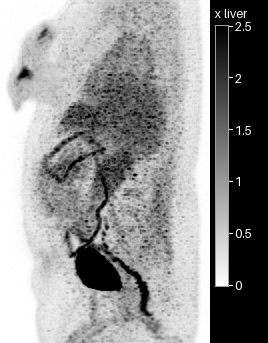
MIP of an FDG PET scan, lateral view, front of the body on the left, from the shoulders to the upper thighs; darker means more uptake.
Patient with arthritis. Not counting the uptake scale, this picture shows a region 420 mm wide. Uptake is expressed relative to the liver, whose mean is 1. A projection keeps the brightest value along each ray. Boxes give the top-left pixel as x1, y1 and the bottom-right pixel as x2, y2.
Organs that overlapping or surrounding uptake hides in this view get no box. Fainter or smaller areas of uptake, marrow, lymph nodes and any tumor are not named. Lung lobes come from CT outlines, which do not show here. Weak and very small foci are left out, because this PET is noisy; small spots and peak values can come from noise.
| Structure | Location | Uptake |
|---|---|---|
| heart | x1=77 y1=51 x2=140 y2=104 | peak above the display maximum of 2.5 x liver |
| liver | x1=56 y1=69 x2=170 y2=160 | around 1.6 on the scale as projected |
| bladder | x1=74 y1=243 x2=139 y2=294 | peak above the display maximum of 2.5 x liver |
| kidney region | x1=89 y1=141 x2=139 y2=201 | peak above the display maximum of 2.5 x liver |
Focal uptake in or next to an arm or hand, at x1=17 y1=65 x2=29 y2=79: peak above the display maximum of 2.5 x liver. There is a focus of increased uptake in or next to an arm or hand (up to 2.1 x liver), at x1=37 y1=27 x2=47 y2=40.
Further increased uptake at x1=68 y1=176 x2=108 y2=258 and x1=62 y1=155 x2=84 y2=181 (highest among them: peak above the display maximum of 2.5 x liver) lies outside the named organs, though on this projection it may overlap them. There is also increased uptake at x1=138 y1=274 x2=151 y2=316 on this projection (peak above the display maximum of 2.5 x liver).